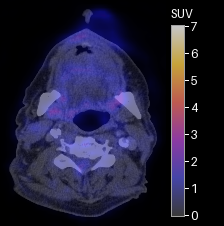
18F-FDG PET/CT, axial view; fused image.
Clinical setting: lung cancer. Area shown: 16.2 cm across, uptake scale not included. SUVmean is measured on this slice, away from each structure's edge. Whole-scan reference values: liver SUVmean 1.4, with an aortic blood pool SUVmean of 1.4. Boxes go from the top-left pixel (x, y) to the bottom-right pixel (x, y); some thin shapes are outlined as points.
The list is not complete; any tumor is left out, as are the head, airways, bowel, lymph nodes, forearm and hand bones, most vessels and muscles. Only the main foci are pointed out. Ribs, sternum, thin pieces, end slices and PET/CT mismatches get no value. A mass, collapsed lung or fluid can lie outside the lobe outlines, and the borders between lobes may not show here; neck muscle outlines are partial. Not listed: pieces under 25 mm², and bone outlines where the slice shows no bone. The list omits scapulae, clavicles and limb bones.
Level of the middle cervical spine.
| Structure | Location | Uptake |
|---|---|---|
| cervical vertebrae (parts of two levels) | (57, 137) to (111, 159) and (55, 154) to (68, 160) and (92, 155) to (114, 168) and (55, 160) to (78, 170) | SUVmean 1.1 |